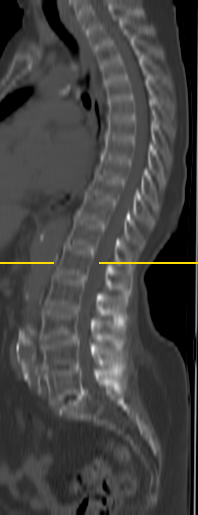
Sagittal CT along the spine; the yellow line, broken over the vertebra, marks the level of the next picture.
The slice is at L1.
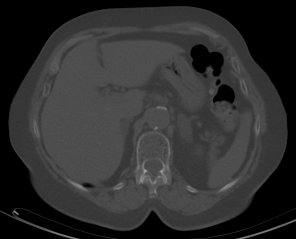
Axial CT, bone window.
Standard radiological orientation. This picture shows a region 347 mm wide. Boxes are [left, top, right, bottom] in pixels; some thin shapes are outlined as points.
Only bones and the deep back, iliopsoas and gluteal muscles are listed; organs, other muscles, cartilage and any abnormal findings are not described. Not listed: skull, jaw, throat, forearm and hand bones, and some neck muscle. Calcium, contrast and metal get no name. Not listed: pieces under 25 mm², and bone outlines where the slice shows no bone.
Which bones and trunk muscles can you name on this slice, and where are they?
[{"structure": "part of T12", "location": "[141, 175, 165, 197]"}, {"structure": "L1 vertebra", "location": "[134, 132, 170, 184]"}, {"structure": "left 10th rib", "location": "[255, 117, 259, 134]"}, {"structure": "left 11th rib", "location": "[219, 179, 237, 191]"}, {"structure": "left 12th rib", "location": "[186, 186, 197, 192]"}, {"structure": "right 10th rib", "location": "[34, 121, 38, 137]"}, {"structure": "right 11th rib", "location": "[67, 179, 85, 190]"}, {"structure": "right 12th rib", "location": "[113, 183, 123, 189]"}, {"structure": "left deep back muscles", "location": "[160, 184, 208, 212]"}, {"structure": "right deep back muscles", "location": "[99, 184, 145, 210]"}]